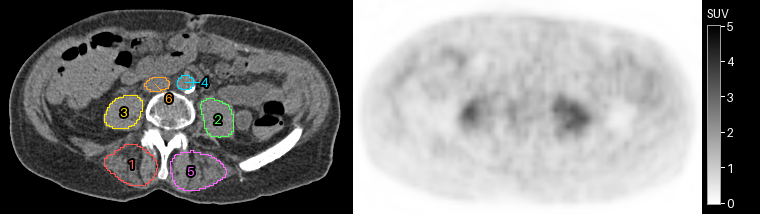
PET/CT with FDG, axial view; left: CT; right: PET, darker meaning more uptake.
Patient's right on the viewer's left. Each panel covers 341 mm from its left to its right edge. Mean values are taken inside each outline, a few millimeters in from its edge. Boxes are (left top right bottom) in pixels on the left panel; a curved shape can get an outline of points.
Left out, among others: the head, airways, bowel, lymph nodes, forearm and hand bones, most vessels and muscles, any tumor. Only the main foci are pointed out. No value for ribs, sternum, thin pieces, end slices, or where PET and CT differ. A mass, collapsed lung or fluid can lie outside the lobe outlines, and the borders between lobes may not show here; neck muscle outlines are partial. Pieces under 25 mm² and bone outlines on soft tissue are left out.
Level of the iliac crests.
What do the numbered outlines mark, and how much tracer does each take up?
1: right deep back muscles, SUVmean 0.7
2: left psoas, SUVmean 2.8
3: right psoas, SUVmean 2.3
4: aorta
5: left deep back muscles, SUVmean 0.8
6: inferior vena cava, SUVmean 1.1
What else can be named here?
Left ilium: outline 297,126 302,129 299,139 285,153 254,170 241,170 243,161 270,149; SUVmean 0.9
Vertebrae (parts of two levels): (146 92 194 128) and outline 150,130 159,134 164,146 175,137 179,137 180,140 180,145 175,146 166,157 166,176 163,179 158,177 161,152 153,142 149,145 and (181 135 186 148) and (141 137 146 145); SUVmean 1.6